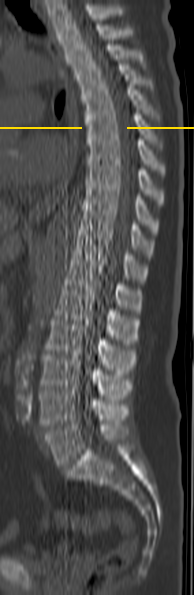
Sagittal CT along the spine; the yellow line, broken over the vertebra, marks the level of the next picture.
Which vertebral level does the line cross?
The slice is at T6.
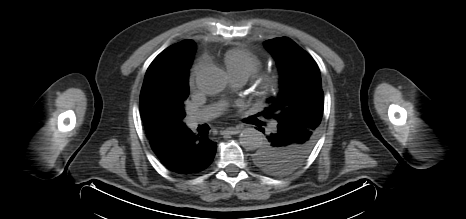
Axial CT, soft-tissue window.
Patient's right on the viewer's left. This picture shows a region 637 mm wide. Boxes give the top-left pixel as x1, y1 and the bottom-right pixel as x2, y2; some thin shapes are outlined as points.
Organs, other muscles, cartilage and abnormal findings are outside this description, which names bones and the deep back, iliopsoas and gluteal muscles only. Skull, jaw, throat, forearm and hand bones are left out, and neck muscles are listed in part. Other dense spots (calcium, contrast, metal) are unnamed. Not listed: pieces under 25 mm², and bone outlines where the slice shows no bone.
[{"structure": "T6 vertebra", "location": "x1=220 y1=142 x2=243 y2=167 and x1=216 y1=174 x2=246 y2=186"}, {"structure": "part of T7", "location": "x1=219 y1=171 x2=225 y2=175 and x1=239 y1=172 x2=244 y2=175"}, {"structure": "left 4th rib", "location": "x1=309 y1=50 x2=325 y2=72"}, {"structure": "left 5th rib", "location": "x1=324 y1=94 x2=329 y2=118"}, {"structure": "left 6th rib", "location": "outline 322,138 323,141 316,156 306,168 308,158 317,143"}, {"structure": "left 7th rib", "location": "x1=256 y1=175 x2=279 y2=184"}, {"structure": "right 4th rib", "location": "x1=143 y1=46 x2=164 y2=70"}, {"structure": "right 5th rib", "location": "x1=133 y1=107 x2=141 y2=138"}, {"structure": "right 6th rib", "location": "outline 147,155 152,156 166,170 166,174 169,178 166,178 156,170 148,159"}, {"structure": "right 7th rib", "location": "x1=196 y1=164 x2=218 y2=183"}, {"structure": "sternum", "location": "x1=219 y1=25 x2=247 y2=38"}, {"structure": "left humerus", "location": "x1=388 y1=104 x2=405 y2=124"}, {"structure": "right humerus", "location": "x1=58 y1=110 x2=75 y2=131"}, {"structure": "left deep back muscles", "location": "x1=237 y1=180 x2=264 y2=194"}, {"structure": "right deep back muscles", "location": "x1=200 y1=180 x2=229 y2=194"}]